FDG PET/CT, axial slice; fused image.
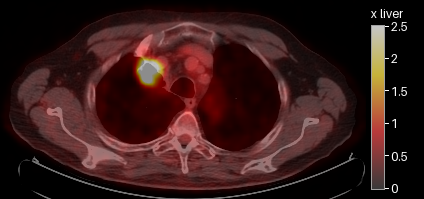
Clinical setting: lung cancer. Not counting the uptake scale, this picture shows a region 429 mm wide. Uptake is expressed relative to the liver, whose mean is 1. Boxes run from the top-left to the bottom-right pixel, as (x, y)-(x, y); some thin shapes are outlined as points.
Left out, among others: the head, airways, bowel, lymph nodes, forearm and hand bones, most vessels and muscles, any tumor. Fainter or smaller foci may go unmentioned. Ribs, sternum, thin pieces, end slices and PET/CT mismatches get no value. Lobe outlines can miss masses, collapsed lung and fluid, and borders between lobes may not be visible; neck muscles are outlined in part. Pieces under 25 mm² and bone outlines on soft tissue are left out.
Thoracic level.
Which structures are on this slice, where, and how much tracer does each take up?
On this slice:
- Left upper lobe: (199, 46)-(279, 150); mean uptake 0.2 times the liver's
- Right upper lobe: (96, 56)-(184, 143); mean uptake 0.3 times the liver's
- Left deep back muscles: (188, 153)-(212, 171); mean uptake 0.4 times the liver's
- Right deep back muscles: (151, 151)-(178, 169); mean uptake 0.5 times the liver's
- Left scapula: outline (308, 117) (318, 121) (307, 125) (295, 143) (275, 154) (272, 159) (273, 170) (248, 169) (242, 172) (247, 163) (272, 154) (296, 140) (301, 134) (304, 120); mean uptake 0.2 times the liver's
- Right scapula: outline (57, 107) (61, 109) (64, 126) (74, 136) (110, 150) (124, 161) (105, 158) (93, 167) (84, 165) (88, 152) (86, 146) (63, 128) (58, 116) (47, 112) (49, 108); mean uptake 0.4 times the liver's
- Sternum: (159, 22)-(213, 43)
- Vertebrae (parts of two levels): (172, 112)-(198, 135) and (153, 137)-(180, 154) and (186, 139)-(212, 158) and (175, 147)-(190, 172); mean uptake 0.7 times the liver's
- Right ribs: (135, 48)-(140, 55) and (103, 57)-(117, 71) and (88, 87)-(94, 107) and outline (170, 128) (169, 138) (151, 148) (135, 151) (115, 148) (101, 138) (102, 134) (120, 143) (142, 144) (153, 142) (166, 135)
- Left ribs: (249, 46)-(269, 67) and (278, 81)-(286, 102) and outline (279, 123) (281, 127) (271, 142) (256, 151) (259, 143) and (197, 133)-(214, 151)
Focal uptake in the right lung field, in or next to the right upper lobe, at (136, 57)-(163, 85): peak above 2.5 times the liver's mean, the top of the scale.